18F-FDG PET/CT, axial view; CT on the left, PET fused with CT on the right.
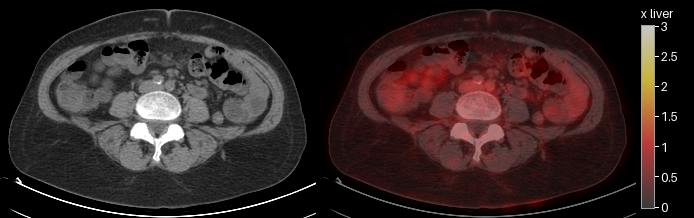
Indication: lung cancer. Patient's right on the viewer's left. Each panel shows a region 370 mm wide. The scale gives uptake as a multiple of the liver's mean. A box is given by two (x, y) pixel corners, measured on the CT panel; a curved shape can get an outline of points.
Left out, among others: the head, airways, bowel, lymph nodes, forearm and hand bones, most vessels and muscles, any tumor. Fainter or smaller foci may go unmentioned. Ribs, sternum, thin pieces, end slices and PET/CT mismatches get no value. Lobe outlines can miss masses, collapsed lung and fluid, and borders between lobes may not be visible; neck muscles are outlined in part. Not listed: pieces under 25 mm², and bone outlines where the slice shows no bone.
Abdominal level.
[{"structure": "left common iliac artery", "location": "(165, 80)-(174, 90)"}, {"structure": "right common iliac artery", "location": "(153, 76)-(162, 85)"}, {"structure": "right common iliac vein", "location": "(145, 84)-(149, 88)"}, {"structure": "left deep back muscles", "location": "(164, 133)-(214, 171)", "uptake": "mean uptake 0.3 times the liver's"}, {"structure": "right deep back muscles", "location": "(99, 130)-(150, 168)", "uptake": "mean uptake 0.3 times the liver's"}, {"structure": "left psoas", "location": "(185, 97)-(206, 121)", "uptake": "mean uptake 0.3 times the liver's"}, {"structure": "right psoas", "location": "(110, 92)-(134, 117)", "uptake": "mean uptake 0.4 times the liver's"}, {"structure": "vertebrae (parts of two levels)", "location": "(136, 91)-(180, 119) and (130, 123)-(145, 135) and (169, 125)-(183, 137) and outline (142, 129) (146, 129) (148, 134) (155, 139) (161, 138) (169, 129) (172, 129) (178, 138) (163, 143) (160, 146) (159, 159) (156, 160) (153, 158) (155, 146) (145, 139) (135, 137)"}]